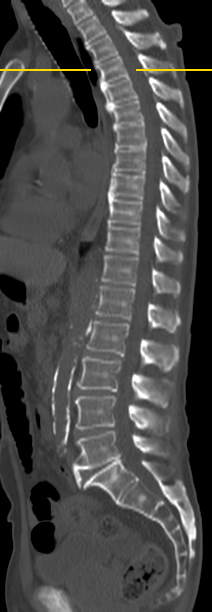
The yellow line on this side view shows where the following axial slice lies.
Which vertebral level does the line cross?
Level: T4.
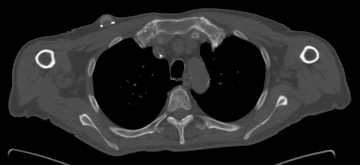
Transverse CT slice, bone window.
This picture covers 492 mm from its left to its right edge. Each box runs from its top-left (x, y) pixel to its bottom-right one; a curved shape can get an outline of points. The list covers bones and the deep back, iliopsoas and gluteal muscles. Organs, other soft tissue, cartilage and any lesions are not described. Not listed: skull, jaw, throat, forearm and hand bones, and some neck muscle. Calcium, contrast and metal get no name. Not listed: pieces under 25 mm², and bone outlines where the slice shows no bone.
[{"structure": "T4 vertebra", "location": "(167, 88) to (190, 111) and outline (192, 116) (190, 122) (183, 129) (184, 142) (181, 143) (179, 130) (168, 122) (167, 119) (184, 121)"}, {"structure": "part of T5", "location": "(197, 124) to (204, 128) and (181, 115) to (191, 120) and (167, 116) to (175, 119) and (157, 128) to (162, 131)"}, {"structure": "left 1st rib", "location": "(207, 21) to (224, 48)"}, {"structure": "left 2nd rib", "location": "(233, 30) to (247, 39)"}, {"structure": "left 3rd rib", "location": "(261, 48) to (269, 67)"}, {"structure": "left 4th rib", "location": "(256, 90) to (266, 109)"}, {"structure": "left 5th rib", "location": "(201, 117) to (238, 130)"}, {"structure": "right 1st rib", "location": "(134, 28) to (147, 46)"}, {"structure": "right 2nd rib", "location": "(109, 37) to (121, 47)"}, {"structure": "right 3rd rib", "location": "(88, 59) to (95, 75)"}, {"structure": "right 4th rib", "location": "(89, 95) to (98, 112)"}, {"structure": "right 5th rib", "location": "outline (165, 112) (167, 115) (153, 132) (125, 137) (110, 128) (140, 129)"}, {"structure": "sternum", "location": "(154, 17) to (198, 34)"}, {"structure": "left clavicle", "location": "(191, 31) to (199, 37)"}, {"structure": "right clavicle", "location": "(156, 35) to (162, 40)"}, {"structure": "left humerus", "location": "(299, 45) to (319, 63)"}, {"structure": "right humerus", "location": "(35, 49) to (55, 68)"}, {"structure": "left scapula", "location": "outline (280, 95) (286, 97) (286, 104) (278, 106) (263, 124) (253, 130) (247, 138) (244, 138) (248, 131) (269, 116)"}, {"structure": "right scapula", "location": "outline (82, 113) (86, 113) (90, 117) (101, 134) (109, 142) (117, 146) (116, 149) (110, 146) (96, 129) (82, 124) (79, 117)"}, {"structure": "left deep back muscles", "location": "(186, 125) to (207, 139)"}, {"structure": "right deep back muscles", "location": "(156, 125) to (177, 140)"}]